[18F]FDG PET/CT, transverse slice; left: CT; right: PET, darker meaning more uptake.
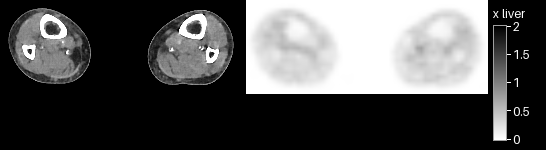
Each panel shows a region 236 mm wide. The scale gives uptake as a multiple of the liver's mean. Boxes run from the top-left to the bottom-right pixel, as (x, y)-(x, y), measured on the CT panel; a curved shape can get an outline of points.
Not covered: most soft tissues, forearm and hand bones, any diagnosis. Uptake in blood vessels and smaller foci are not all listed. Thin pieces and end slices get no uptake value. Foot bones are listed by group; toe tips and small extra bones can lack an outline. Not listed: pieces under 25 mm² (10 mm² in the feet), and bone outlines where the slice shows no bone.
The slice passes through the lower legs.
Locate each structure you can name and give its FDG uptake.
The left fibula is at (205, 46)-(218, 62). Right fibula at (23, 43)-(35, 59). The left tibia is at (179, 12)-(206, 39), mean uptake 0.1 times the liver's. Right tibia, (39, 14)-(66, 39), mean uptake 0.1 times the liver's.